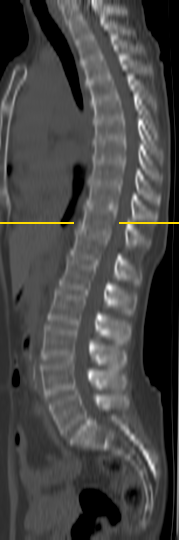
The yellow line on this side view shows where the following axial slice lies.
The slice is at T11.
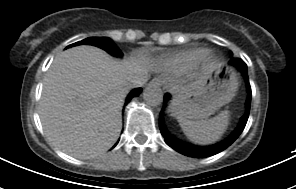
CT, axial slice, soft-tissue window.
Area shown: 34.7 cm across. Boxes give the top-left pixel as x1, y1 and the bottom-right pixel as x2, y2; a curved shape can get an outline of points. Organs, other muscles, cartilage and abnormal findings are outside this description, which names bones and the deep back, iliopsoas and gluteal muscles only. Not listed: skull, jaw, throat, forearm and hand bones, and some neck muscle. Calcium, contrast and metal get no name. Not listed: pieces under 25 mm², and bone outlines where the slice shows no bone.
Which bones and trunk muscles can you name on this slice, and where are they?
Labeled structures:
Part of T10: x1=139 y1=161 x2=144 y2=169
T11: x1=125 y1=105 x2=157 y2=152
Left rib 6: x1=221 y1=40 x2=228 y2=45
Left rib 7: x1=241 y1=54 x2=251 y2=66
Left rib 8: x1=250 y1=81 x2=255 y2=96
Left rib 9: x1=243 y1=117 x2=251 y2=135
Left rib 10: x1=201 y1=152 x2=223 y2=163
Left rib 11: x1=155 y1=134 x2=170 y2=149
Right rib 6: x1=63 y1=37 x2=76 y2=45
Right rib 7: x1=42 y1=57 x2=52 y2=71
Right rib 8: x1=36 y1=84 x2=41 y2=99
Right rib 9: x1=34 y1=114 x2=41 y2=133
Right rib 10: x1=58 y1=152 x2=81 y2=164
Right rib 11: x1=116 y1=134 x2=126 y2=147
Left paraspinal muscles: x1=145 y1=151 x2=190 y2=168
Right paraspinal muscles: x1=99 y1=152 x2=137 y2=167